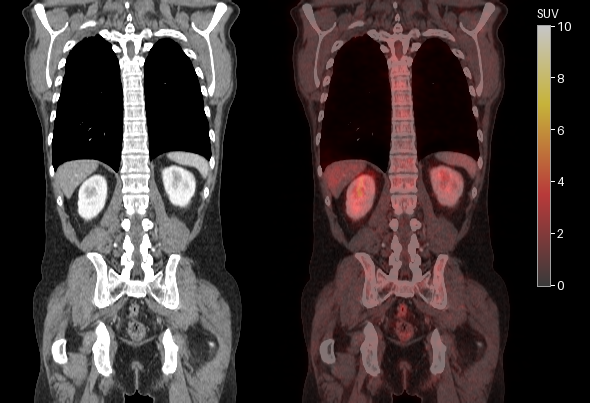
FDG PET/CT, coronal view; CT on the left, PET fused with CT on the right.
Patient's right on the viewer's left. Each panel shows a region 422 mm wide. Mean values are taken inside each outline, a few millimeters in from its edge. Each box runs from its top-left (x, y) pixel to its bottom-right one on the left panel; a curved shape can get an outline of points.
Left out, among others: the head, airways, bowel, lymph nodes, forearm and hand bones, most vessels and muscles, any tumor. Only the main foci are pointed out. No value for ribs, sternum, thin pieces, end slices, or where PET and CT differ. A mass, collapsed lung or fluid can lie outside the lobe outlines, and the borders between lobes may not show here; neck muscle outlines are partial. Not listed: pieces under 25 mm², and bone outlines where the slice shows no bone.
The plane lies in the back part of the trunk.
[{"structure": "left kidney", "location": "(162, 165) to (195, 205)", "uptake": "SUVmean 2.4"}, {"structure": "right kidney", "location": "(77, 174) to (107, 220)", "uptake": "SUVmean 3.1"}, {"structure": "liver", "location": "(57, 159) to (97, 198)", "uptake": "SUVmean 1.8"}, {"structure": "left lower lobe", "location": "(144, 39) to (210, 158)", "uptake": "SUVmean 0.4"}, {"structure": "right lower lobe", "location": "(52, 39) to (121, 171)", "uptake": "SUVmean 0.3"}, {"structure": "right upper lobe", "location": "outline (95, 36) (100, 36) (104, 41) (107, 41) (110, 45) (111, 53) (104, 53) (102, 47) (96, 40) (92, 40) (91, 38) (82, 40) (84, 37)"}, {"structure": "spleen", "location": "(167, 152) to (208, 177)", "uptake": "SUVmean 1.5"}, {"structure": "left deep back muscles", "location": "(133, 2) to (152, 31)", "uptake": "SUVmean 0.6"}, {"structure": "right deep back muscles", "location": "(106, 6) to (125, 31)", "uptake": "SUVmean 0.6"}, {"structure": "left gluteus maximus", "location": "(202, 281) to (229, 355) and (192, 358) to (222, 402)", "uptake": "SUVmean 0.7"}, {"structure": "right gluteus maximus", "location": "(46, 287) to (60, 325) and (56, 381) to (70, 402)", "uptake": "SUVmean 0.7"}, {"structure": "left gluteus medius", "location": "(177, 259) to (201, 320)", "uptake": "SUVmean 0.7"}, {"structure": "right gluteus medius", "location": "(53, 255) to (94, 331)", "uptake": "SUVmean 0.8"}, {"structure": "left psoas", "location": "(150, 178) to (166, 222)", "uptake": "SUVmean 0.9"}, {"structure": "right psoas", "location": "(104, 180) to (119, 226)", "uptake": "SUVmean 1.0"}, {"structure": "left ilium", "location": "(164, 255) to (179, 308)", "uptake": "SUVmean 1.6"}, {"structure": "left hip bone", "location": "(162, 328) to (177, 374)", "uptake": "SUVmean 0.6"}, {"structure": "right hip bone", "location": "(92, 322) to (111, 376)", "uptake": "SUVmean 0.8"}, {"structure": "right ilium", "location": "(87, 251) to (107, 306)", "uptake": "SUVmean 1.3"}, {"structure": "sacrum", "location": "(108, 268) to (165, 305)", "uptake": "SUVmean 1.1"}, {"structure": "right femur", "location": "(51, 339) to (66, 363)", "uptake": "SUVmean 0.3"}, {"structure": "left scapula", "location": "outline (219, 2) (224, 4) (225, 10) (208, 36) (213, 67) (213, 91) (210, 95) (208, 93) (208, 86) (212, 80) (210, 52) (205, 37) (195, 31) (191, 22) (198, 30) (204, 30) (213, 18) (213, 13)", "uptake": "SUVmean 1.0"}, {"structure": "right scapula", "location": "outline (35, 4) (41, 4) (43, 7) (45, 18) (53, 32) (63, 28) (65, 22) (67, 22) (63, 31) (53, 37) (50, 47) (47, 66) (50, 85) (46, 81) (46, 64) (51, 37) (37, 16)", "uptake": "SUVmean 0.6"}, {"structure": "vertebrae (parts of 17 levels)", "location": "(125, 2) to (128, 8) and (127, 15) to (130, 20) and (125, 22) to (133, 33) and (111, 28) to (150, 44) and (120, 43) to (128, 61) and (133, 43) to (140, 61) and (122, 62) to (140, 76) and (123, 77) to (142, 91) and (123, 92) to (143, 104) and (124, 107) to (144, 119) and (123, 122) to (146, 136) and (122, 139) to (147, 153) and (120, 156) to (147, 171) and (120, 174) to (149, 192) and (122, 195) to (147, 213) and (122, 219) to (129, 230) and (142, 219) to (152, 230) and (141, 234) to (154, 260) and (122, 236) to (132, 260) and (120, 253) to (132, 269) and (141, 255) to (152, 271)", "uptake": "SUVmean 1.8"}, {"structure": "right ribs", "location": "(80, 21) to (95, 27) and (100, 30) to (110, 38) and (63, 41) to (72, 51) and (112, 45) to (119, 51) and (119, 58) to (122, 68) and (57, 60) to (64, 68) and (55, 77) to (60, 85) and (52, 94) to (58, 102) and (50, 111) to (55, 121) and (48, 133) to (51, 145) and (49, 167) to (53, 175) and (57, 197) to (60, 205)"}, {"structure": "left ribs", "location": "(155, 30) to (185, 40) and (142, 43) to (151, 51) and (185, 49) to (195, 59) and (139, 56) to (143, 66) and (196, 67) to (202, 78) and (200, 86) to (206, 96) and (204, 107) to (209, 117) and (209, 129) to (213, 141) and (210, 157) to (213, 168) and (204, 187) to (208, 198)"}]
Increased uptake in or close to the right kidney lies at (88, 178) to (94, 196); peak SUV 4.9 in this picture.